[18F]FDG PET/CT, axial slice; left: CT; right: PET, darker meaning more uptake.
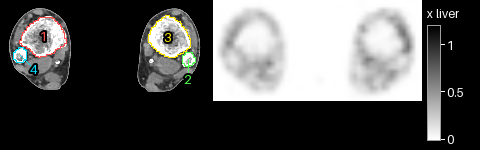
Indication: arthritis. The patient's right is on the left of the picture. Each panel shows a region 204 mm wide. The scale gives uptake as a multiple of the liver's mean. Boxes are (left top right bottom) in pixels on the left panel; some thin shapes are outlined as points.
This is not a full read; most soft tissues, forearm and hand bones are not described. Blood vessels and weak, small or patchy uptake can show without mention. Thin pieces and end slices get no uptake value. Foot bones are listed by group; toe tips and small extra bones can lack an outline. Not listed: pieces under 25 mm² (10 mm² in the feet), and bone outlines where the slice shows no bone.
The slice passes through the lower legs.
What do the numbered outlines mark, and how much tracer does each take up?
1: right tibia, mean uptake 0.1 times the liver's
2: left fibula
3: left tibia, mean uptake 0.1 times the liver's
4: right fibula